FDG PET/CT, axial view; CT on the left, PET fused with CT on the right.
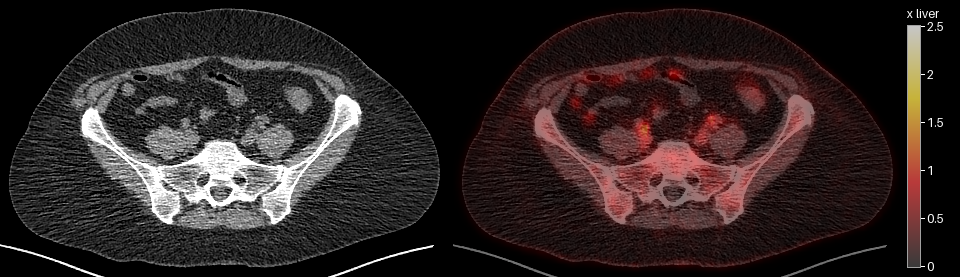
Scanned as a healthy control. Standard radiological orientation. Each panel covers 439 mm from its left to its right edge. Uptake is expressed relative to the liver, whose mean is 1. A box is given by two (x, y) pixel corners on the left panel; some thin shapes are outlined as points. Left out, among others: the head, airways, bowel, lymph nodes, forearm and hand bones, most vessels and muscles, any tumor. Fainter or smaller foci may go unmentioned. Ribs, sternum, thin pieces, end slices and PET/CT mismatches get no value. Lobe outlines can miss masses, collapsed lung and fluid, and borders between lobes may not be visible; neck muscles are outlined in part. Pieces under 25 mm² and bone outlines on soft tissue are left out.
Pelvic level.
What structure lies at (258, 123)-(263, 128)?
Left iliac artery.
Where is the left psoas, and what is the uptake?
At (257, 126)-(291, 154); mean uptake 0.3 times the liver's.
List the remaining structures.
Left ilium: outline (338, 93) (350, 96) (359, 106) (356, 125) (341, 132) (304, 170) (291, 192) (290, 211) (279, 222) (271, 223) (261, 205) (263, 196) (277, 188) (283, 167) (304, 161) (326, 137) (334, 120); mean uptake 0.5 times the liver's
Right iliac artery: (181, 119)-(190, 129)
Left gluteus medius: outline (349, 127) (354, 127) (356, 134) (345, 157) (319, 185) (302, 199) (295, 200) (295, 190) (309, 167); mean uptake 0.3 times the liver's
Left deep back muscles: (223, 204)-(262, 228); mean uptake 0.2 times the liver's
Left iliac vein: (243, 130)-(257, 145)
Right deep back muscles: (180, 204)-(216, 228); mean uptake 0.2 times the liver's
Right iliacus: (123, 146)-(153, 162)
Right gluteus medius: outline (91, 141) (114, 153) (139, 176) (147, 189) (147, 200) (138, 199) (107, 174) (87, 149) (87, 143); mean uptake 0.2 times the liver's
Sacrum: (158, 141)-(282, 208); mean uptake 0.5 times the liver's
Right ilium: outline (89, 107) (96, 107) (103, 129) (114, 142) (132, 158) (156, 167) (160, 185) (177, 195) (179, 211) (171, 218) (173, 222) (163, 222) (152, 211) (148, 187) (136, 169) (110, 148) (83, 134) (81, 118); mean uptake 0.5 times the liver's
Right iliac vein: (184, 130)-(197, 146)
Right psoas: (148, 127)-(185, 155); mean uptake 0.3 times the liver's
Left iliacus: outline (329, 110) (330, 115) (333, 114) (333, 120) (322, 140) (304, 157) (296, 162) (288, 162) (289, 156) (310, 143) (318, 134) (326, 122)